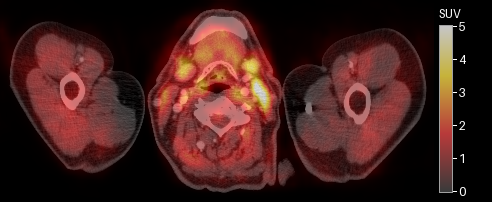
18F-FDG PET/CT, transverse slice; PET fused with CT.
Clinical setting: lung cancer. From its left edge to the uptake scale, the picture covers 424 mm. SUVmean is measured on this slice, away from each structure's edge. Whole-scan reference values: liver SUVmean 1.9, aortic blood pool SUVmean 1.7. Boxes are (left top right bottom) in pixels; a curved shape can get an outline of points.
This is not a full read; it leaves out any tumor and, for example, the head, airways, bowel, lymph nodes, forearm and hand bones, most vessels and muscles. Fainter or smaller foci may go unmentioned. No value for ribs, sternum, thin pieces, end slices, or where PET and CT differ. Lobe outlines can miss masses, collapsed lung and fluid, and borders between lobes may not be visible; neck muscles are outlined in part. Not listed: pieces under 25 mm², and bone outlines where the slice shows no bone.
Level of the middle cervical spine.
| Structure | Location | Uptake |
|---|---|---|
| left humerus | (344 83 369 125) | SUVmean 0.8 |
| right humerus | (60 73 84 110) | SUVmean 1.3 |
| cervical vertebra | (194 97 250 136) and (243 104 250 109) | SUVmean 1.3 |
Focal uptake at the level of the middle of the neck, left of the midline, in front of the spine, at (242 58 269 111): peak above SUV 5, the top of the scale. There is a focus of increased uptake at the level of the middle of the neck, right of the midline, in front of the spine (peak SUV 3.3 in this picture), at (178 58 190 77). There is a focus of increased uptake at the level of the middle of the neck, right of the midline, in front of the spine (peak SUV 3.2 in this picture), at (197 78 206 91). There is a focus of increased uptake at the level of the middle of the neck, left of the midline, in front of the spine (peak SUV 3.1 in this picture), at (233 89 241 98). A focus of increased uptake lies at the level of the middle of the neck, over 4 cm in front of the spine, at (197 47 211 59); peak SUV 3.0 in this picture. A focus of increased uptake lies at the level of the middle of the neck, over 4 cm in front of the spine, at (227 48 237 63); peak SUV 2.9 in this picture.